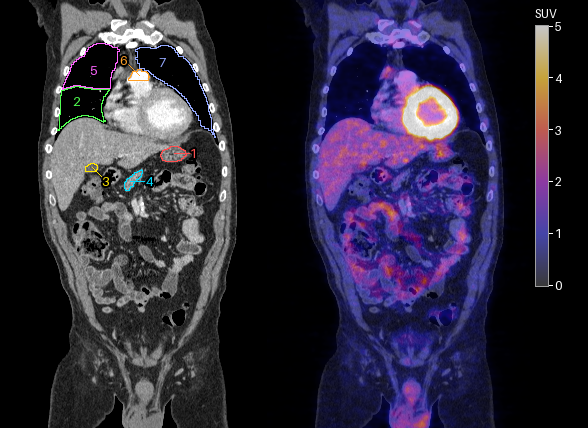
[18F]FDG PET/CT, coronal slice; CT on the left, PET fused with CT on the right.
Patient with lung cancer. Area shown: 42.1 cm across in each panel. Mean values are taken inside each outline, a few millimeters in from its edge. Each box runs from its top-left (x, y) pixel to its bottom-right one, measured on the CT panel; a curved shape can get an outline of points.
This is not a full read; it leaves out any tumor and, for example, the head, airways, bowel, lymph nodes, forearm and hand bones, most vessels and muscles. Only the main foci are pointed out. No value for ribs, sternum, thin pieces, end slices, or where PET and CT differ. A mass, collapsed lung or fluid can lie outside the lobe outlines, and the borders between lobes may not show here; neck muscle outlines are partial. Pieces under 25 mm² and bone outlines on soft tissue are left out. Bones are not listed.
The plane lies in the front part of the trunk.
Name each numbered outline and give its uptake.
1: stomach, SUVmean about 2.1, similar to the liver
2: right middle lobe, SUVmean about 0.5, well below the liver
3: gallbladder, SUVmean about 1.9, similar to the liver
4: pancreas
5: right upper lobe, SUVmean about 0.4, well below the liver
6: pulmonary artery, SUVmean about 1.8, similar to the liver
7: left upper lobe, SUVmean about 0.4, well below the liver
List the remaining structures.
Liver: (51, 117) to (169, 210); SUVmean about 2.0
Myocardium: (140, 86) to (192, 138); over SUV 5, where the scale ends
Right atrium: (102, 88) to (120, 125); SUVmean about 1.4, below the liver
Left ventricle: (153, 93) to (185, 131); SUVmean about 3.5, above the liver
Right ventricle: (118, 81) to (152, 134); SUVmean about 2.2, similar to the liver
Portal and splenic vein: (118, 154) to (123, 156)